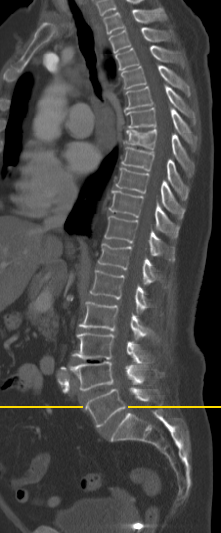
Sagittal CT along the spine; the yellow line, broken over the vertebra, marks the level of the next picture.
The slice is at L5.
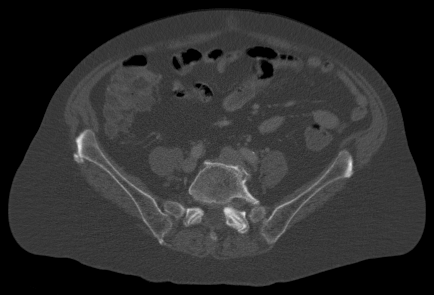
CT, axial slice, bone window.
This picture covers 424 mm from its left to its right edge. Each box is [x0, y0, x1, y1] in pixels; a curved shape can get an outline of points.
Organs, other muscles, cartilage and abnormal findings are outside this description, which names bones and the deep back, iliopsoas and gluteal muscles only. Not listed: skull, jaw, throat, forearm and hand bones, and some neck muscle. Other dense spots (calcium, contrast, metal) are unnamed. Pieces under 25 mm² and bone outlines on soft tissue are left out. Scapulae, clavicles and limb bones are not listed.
L5: [189, 161, 257, 204] and [226, 215, 242, 231] and [192, 215, 200, 224] and [211, 232, 216, 239]. Left pelvic bone at outline 343,149 351,155 353,173 318,191 293,215 283,233 267,244 261,234 263,221 277,206 311,186 331,167. Right pelvic bone: outline 84,129 93,131 106,159 127,180 151,195 160,211 171,221 171,227 163,234 165,244 160,244 132,198 113,177 96,163 75,160 75,138. The sacrum is at [164, 201, 200, 217] and [249, 206, 265, 222]. The left paraspinal muscles are at [220, 234, 260, 257]. The right paraspinal muscles are at [171, 226, 208, 254]. The left gluteus medius is at outline 334,181 342,181 340,193 307,217 294,222 298,212. Right gluteus medius: outline 86,163 93,164 116,184 133,203 137,216 127,213 101,194 81,174 81,164. The left psoas muscle is at [260, 152, 285, 185]. The right psoas muscle is at [151, 148, 182, 176]. Right iliacus muscle: [132, 177, 143, 187].